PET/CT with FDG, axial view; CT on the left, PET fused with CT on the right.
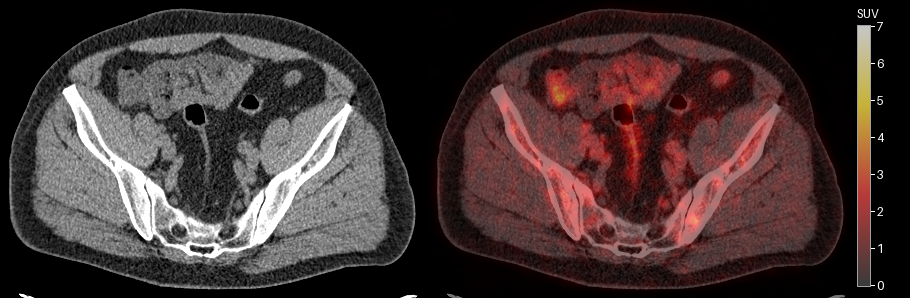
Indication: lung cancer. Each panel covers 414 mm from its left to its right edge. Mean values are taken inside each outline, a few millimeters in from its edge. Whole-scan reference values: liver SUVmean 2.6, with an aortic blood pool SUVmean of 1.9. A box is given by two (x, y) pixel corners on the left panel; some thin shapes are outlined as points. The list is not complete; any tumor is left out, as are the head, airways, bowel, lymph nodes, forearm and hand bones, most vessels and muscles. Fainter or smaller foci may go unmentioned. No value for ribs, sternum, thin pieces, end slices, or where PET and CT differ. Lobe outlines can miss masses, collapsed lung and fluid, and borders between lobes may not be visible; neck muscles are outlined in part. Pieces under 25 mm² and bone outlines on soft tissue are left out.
The slice passes through the pelvis.
On this slice:
Left iliac artery: (238, 140)-(251, 152)
Right iliac artery: (157, 133)-(166, 144)
Left iliac vein: (246, 148)-(259, 169)
Right iliac vein: (161, 139)-(176, 159)
Right deep back muscles: (167, 248)-(180, 253)
Left gluteus maximus: (252, 214)-(383, 269); SUVmean about 0.6
Right gluteus maximus: outline (37, 193) (70, 213) (136, 237) (142, 249) (136, 255) (120, 255) (63, 235) (46, 223) (35, 209) (34, 196); SUVmean about 0.6
Left gluteus medius: (289, 131)-(380, 227); SUVmean about 0.8
Right gluteus medius: (37, 123)-(123, 218); SUVmean about 0.8
Left gluteus minimus: outline (351, 116) (363, 123) (365, 133) (350, 161) (319, 186) (306, 187) (309, 177) (337, 152) (344, 123); SUVmean about 0.9
Right gluteus minimus: outline (58, 105) (65, 105) (77, 135) (108, 170) (109, 178) (67, 147) (55, 127); SUVmean about 0.9
Left iliopsoas: (260, 97)-(342, 172); SUVmean about 0.8
Right iliopsoas: (86, 93)-(156, 164); SUVmean about 0.9
Left ilium: outline (346, 103) (351, 110) (337, 137) (333, 155) (297, 188) (270, 235) (262, 243) (255, 243) (258, 214) (269, 183) (303, 156) (324, 125) (336, 117); SUVmean about 1.7
Right ilium: outline (70, 85) (76, 87) (102, 138) (145, 177) (143, 189) (150, 202) (150, 239) (135, 229) (114, 171) (81, 139) (74, 111) (63, 93); SUVmean about 1.8
Sacrum: outline (147, 182) (157, 185) (165, 201) (175, 210) (182, 211) (184, 216) (204, 225) (219, 225) (217, 236) (221, 240) (237, 235) (240, 229) (238, 220) (247, 212) (252, 200) (262, 193) (254, 220) (254, 244) (237, 252) (223, 250) (216, 256) (204, 255) (209, 252) (206, 246) (193, 247) (202, 255) (189, 255) (179, 247) (166, 246) (152, 230) (152, 200) (147, 192); SUVmean about 1.2